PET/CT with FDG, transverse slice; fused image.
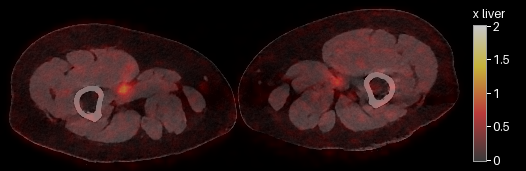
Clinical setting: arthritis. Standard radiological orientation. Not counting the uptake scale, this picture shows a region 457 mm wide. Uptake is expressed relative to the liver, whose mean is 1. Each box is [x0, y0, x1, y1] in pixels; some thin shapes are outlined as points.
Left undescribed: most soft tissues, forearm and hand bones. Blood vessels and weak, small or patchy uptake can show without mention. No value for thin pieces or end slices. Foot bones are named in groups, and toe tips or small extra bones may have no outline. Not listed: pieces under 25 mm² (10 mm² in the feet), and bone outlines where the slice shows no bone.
Thighs.
Structures:
- Left femur: [364, 70, 395, 108]; about 0.2 x liver
- Right femur: [73, 84, 103, 120]; about 0.1 x liver